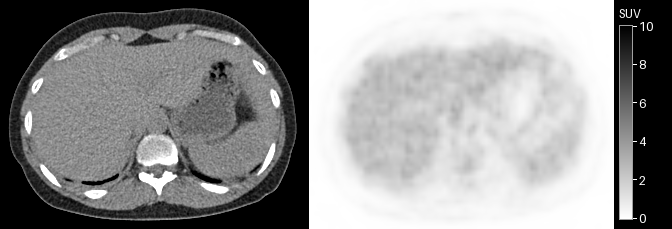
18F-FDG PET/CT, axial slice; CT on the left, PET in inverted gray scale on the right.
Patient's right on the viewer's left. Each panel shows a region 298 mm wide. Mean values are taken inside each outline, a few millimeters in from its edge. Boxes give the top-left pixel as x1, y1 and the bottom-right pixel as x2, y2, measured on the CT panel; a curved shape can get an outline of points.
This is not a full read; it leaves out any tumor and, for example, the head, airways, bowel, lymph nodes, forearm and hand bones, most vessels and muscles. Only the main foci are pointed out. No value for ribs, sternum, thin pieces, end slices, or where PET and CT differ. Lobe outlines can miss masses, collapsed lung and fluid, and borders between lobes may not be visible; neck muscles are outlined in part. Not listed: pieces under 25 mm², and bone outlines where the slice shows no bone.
Abdominal level.
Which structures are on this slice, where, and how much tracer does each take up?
Liver, x1=34 y1=40 x2=241 y2=179, SUVmean about 2.4. Left lower lobe: x1=197 y1=174 x2=216 y2=181. Spleen, x1=188 y1=72 x2=275 y2=178, SUVmean about 1.8, below the liver. Stomach x1=172 y1=60 x2=236 y2=145: SUVmean about 1.1, below the liver. Aorta, x1=146 y1=111 x2=168 y2=133, SUVmean about 1.5, below the liver. The inferior vena cava is at x1=136 y1=120 x2=145 y2=125. The left deep back muscles are at x1=163 y1=182 x2=213 y2=205, SUVmean about 0.5. Right deep back muscles x1=106 y1=182 x2=155 y2=205: SUVmean about 0.6. Vertebra at x1=139 y1=143 x2=176 y2=165 and outline 165,172 170,172 176,176 170,181 166,181 161,186 159,193 153,185 140,179 140,175 150,175 154,179 161,179. The right ribs are at x1=55 y1=49 x2=67 y2=59 and x1=32 y1=79 x2=41 y2=93 and x1=25 y1=112 x2=30 y2=133 and x1=42 y1=165 x2=61 y2=187 and x1=86 y1=191 x2=105 y2=198. Left ribs at x1=234 y1=37 x2=239 y2=44 and x1=254 y1=62 x2=265 y2=73 and x1=271 y1=91 x2=279 y2=107 and x1=257 y1=145 x2=273 y2=174 and x1=200 y1=183 x2=225 y2=191.